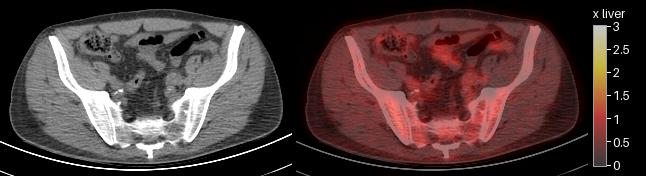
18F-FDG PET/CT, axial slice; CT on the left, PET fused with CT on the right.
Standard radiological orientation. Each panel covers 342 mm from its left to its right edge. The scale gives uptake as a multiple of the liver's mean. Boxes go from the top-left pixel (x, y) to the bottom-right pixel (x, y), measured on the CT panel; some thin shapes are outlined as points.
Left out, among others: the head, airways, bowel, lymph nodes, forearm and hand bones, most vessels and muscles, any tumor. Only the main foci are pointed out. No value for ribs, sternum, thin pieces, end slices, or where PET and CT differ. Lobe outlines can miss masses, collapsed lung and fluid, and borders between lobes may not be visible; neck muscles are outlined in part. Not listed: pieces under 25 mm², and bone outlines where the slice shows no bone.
Pelvic level.
The right iliac artery is at (109, 76) to (115, 81). Left iliac vein: (173, 76) to (183, 85). Right iliac vein at (111, 81) to (119, 88). The left paraspinal muscles are at (158, 146) to (175, 155). The right paraspinal muscles are at (122, 146) to (145, 157). Left gluteus maximus, (191, 110) to (247, 150), about 0.4 x liver. The right gluteus maximus is at (39, 114) to (114, 156), about 0.4 x liver. The left gluteus medius is at outline (253, 45) (259, 49) (263, 62) (261, 82) (255, 97) (249, 102) (231, 106) (207, 118) (211, 104) (248, 70), about 0.4 x liver. The right gluteus medius is at outline (38, 52) (43, 57) (46, 83) (55, 93) (81, 108) (86, 114) (85, 120) (77, 120) (59, 112) (39, 111) (32, 106) (27, 89) (28, 70) (33, 55), about 0.5 x liver. The left gluteus minimus is at outline (243, 36) (249, 40) (245, 70) (237, 81) (223, 88) (236, 71) (239, 45). Right gluteus minimus outline (45, 45) (50, 48) (58, 77) (76, 100) (50, 84) (44, 64): about 0.5 x liver. The left iliopsoas muscle is at (184, 34) to (230, 86), about 0.4 x liver. The right iliopsoas muscle is at (65, 47) to (108, 89), about 0.4 x liver. Left iliac bone outline (235, 26) (242, 26) (244, 29) (237, 48) (235, 71) (214, 91) (197, 133) (192, 140) (187, 141) (184, 136) (193, 103) (193, 89) (209, 87) (223, 74) (228, 64): about 0.9 x liver. Right iliac bone, outline (50, 36) (54, 36) (62, 48) (72, 76) (86, 89) (102, 94) (102, 104) (113, 130) (110, 144) (91, 122) (80, 97) (61, 79), about 0.9 x liver. Sacrum, (103, 92) to (192, 146) and (136, 141) to (163, 157), about 0.9 x liver.